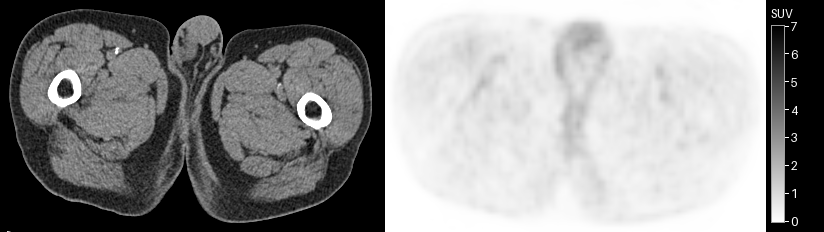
PET/CT with FDG, axial view; left: CT; right: PET, darker meaning more uptake.
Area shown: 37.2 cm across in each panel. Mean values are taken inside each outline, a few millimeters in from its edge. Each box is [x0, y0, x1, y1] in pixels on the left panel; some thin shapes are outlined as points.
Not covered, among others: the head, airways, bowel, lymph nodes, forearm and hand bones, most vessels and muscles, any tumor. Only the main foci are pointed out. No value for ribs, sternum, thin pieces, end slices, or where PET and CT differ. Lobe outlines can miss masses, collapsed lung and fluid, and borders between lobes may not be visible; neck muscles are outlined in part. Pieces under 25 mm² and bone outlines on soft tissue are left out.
Level of the upper thighs, below the pelvic bones.
Structures:
- Left gluteus maximus: [261, 155, 321, 195]; SUVmean 0.5
- Right gluteus maximus: [53, 132, 120, 185]; SUVmean 0.6
- Left femur: [297, 92, 331, 128]; SUVmean 0.5
- Right femur: [48, 69, 80, 107]; SUVmean 0.6